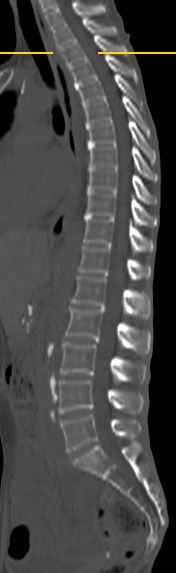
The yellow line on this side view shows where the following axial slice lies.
The line runs through the body of T3.
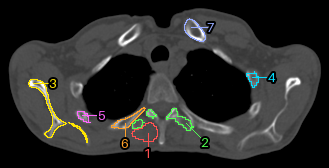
CT, axial slice, bone window.
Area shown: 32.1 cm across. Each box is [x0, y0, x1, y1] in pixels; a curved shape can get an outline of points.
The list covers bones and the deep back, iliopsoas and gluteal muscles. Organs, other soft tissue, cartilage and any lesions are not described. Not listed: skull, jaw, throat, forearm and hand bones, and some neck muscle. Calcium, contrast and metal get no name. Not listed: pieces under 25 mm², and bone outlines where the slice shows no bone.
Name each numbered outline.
1: right deep back muscles
2: T4 vertebra
3: right scapula
4: left 2nd rib
5: right 3rd rib
6: right 4th rib
7: left clavicle
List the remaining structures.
T3 vertebra: [148, 74, 176, 102] and [158, 122, 165, 144]
Left 1st rib: [212, 49, 231, 62]
Left 3rd rib: [249, 102, 259, 118]
Left 4th rib: outline 179,104 202,120 230,126 230,132 212,132 195,126 180,109
Right 1st rib: [92, 56, 110, 72]
Right 2nd rib: [71, 83, 82, 96]
Right clavicle: [118, 23, 141, 45]
Left scapula: outline 292,76 298,77 301,82 289,91 287,104 276,120 275,131 280,136 279,140 274,142 264,135 256,134 242,146 241,142 246,136 254,131 264,130 285,106 285,83
Left deep back muscles: [168, 125, 194, 142]